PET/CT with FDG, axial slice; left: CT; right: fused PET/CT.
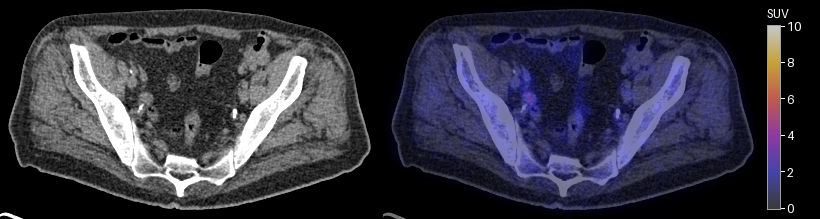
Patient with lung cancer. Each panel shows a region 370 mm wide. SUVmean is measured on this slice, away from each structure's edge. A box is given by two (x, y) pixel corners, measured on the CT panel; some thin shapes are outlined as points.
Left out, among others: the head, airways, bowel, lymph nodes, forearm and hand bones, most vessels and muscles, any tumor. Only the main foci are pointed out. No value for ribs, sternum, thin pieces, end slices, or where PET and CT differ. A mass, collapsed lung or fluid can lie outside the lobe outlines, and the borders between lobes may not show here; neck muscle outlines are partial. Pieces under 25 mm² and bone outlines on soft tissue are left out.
The slice passes through the pelvis.
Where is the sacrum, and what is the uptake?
Outline (135, 135) (156, 166) (163, 167) (167, 156) (174, 155) (194, 159) (199, 167) (207, 169) (232, 152) (234, 174) (220, 185) (206, 178) (190, 183) (179, 195) (175, 184) (166, 177) (138, 177) (135, 174) (131, 168) (135, 157); SUVmean about 1.3.
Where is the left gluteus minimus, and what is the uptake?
Outline (313, 62) (321, 62) (327, 71) (306, 105) (282, 120) (281, 113) (304, 88) (308, 67); SUVmean about 0.9.
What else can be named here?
Left gluteus medius: (271, 69)-(344, 145); SUVmean about 0.9
Left iliac vein: (239, 89)-(247, 101)
Right deep back muscles: (151, 178)-(174, 191)
Right iliac artery: (130, 66)-(137, 74)
Left gluteus maximus: outline (307, 146) (329, 147) (334, 150) (334, 155) (278, 169) (244, 185) (233, 185) (239, 175) (264, 159); SUVmean about 0.5
Right gluteus maximus: outline (34, 121) (55, 127) (117, 159) (129, 169) (135, 183) (80, 158) (39, 145) (31, 132); SUVmean about 0.6
Right iliopsoas: (71, 33)-(127, 94); SUVmean about 0.8
Right iliac vein: (127, 75)-(137, 88)
Left deep back muscles: (191, 184)-(210, 194)
Left ilium: outline (295, 56) (306, 59) (300, 92) (277, 116) (274, 125) (249, 157) (236, 168) (235, 150) (251, 112) (278, 89); SUVmean about 1.5
Left iliopsoas: outline (299, 42) (306, 44) (306, 51) (291, 59) (274, 91) (264, 100) (253, 100) (248, 92) (251, 76) (266, 67) (279, 53); SUVmean about 0.9
Right ilium: outline (71, 44) (86, 50) (93, 74) (121, 102) (129, 118) (134, 145) (127, 162) (114, 148) (98, 109) (76, 80); SUVmean about 1.5
Right gluteus minimus: outline (58, 49) (66, 50) (69, 55) (73, 77) (92, 102) (93, 112) (85, 111) (65, 86) (56, 58); SUVmean about 1.0
Left iliac artery: (242, 81)-(247, 88)
Right gluteus medius: (33, 55)-(104, 141); SUVmean about 1.0